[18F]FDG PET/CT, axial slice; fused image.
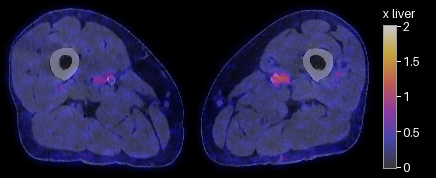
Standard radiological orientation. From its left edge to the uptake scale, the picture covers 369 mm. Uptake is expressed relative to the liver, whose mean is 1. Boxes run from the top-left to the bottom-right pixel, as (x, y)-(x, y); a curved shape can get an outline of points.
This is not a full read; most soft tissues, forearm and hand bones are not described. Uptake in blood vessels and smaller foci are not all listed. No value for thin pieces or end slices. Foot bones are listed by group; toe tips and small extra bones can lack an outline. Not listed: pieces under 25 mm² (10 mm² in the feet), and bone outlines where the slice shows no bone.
The slice passes through the thighs.
Left femur (303, 46)-(332, 80): mean uptake 0.1 times the liver's. Right femur, (49, 46)-(79, 79), mean uptake 0.1 times the liver's.